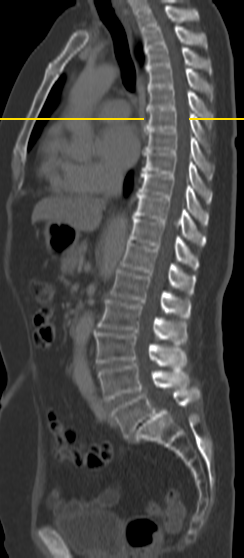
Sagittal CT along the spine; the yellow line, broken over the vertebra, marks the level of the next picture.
The line crosses the T6 vertebral body.
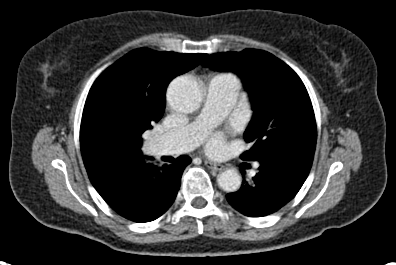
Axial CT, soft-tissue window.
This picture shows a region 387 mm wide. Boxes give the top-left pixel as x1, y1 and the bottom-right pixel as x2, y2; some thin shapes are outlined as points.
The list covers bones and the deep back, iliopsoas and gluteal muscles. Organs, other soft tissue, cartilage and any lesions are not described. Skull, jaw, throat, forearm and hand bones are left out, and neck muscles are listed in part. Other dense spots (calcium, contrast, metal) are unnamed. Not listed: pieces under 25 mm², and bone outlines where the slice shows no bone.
Part of T5: x1=197 y1=220 x2=202 y2=232. The T6 vertebra is at x1=171 y1=169 x2=227 y2=223. Left 4th rib at outline 288,63 296,67 309,81 310,88 318,104 319,129 317,128 316,115 314,114 313,103 307,87 296,70. Left 5th rib at x1=293 y1=175 x2=312 y2=206. Left 6th rib at x1=245 y1=217 x2=278 y2=226. The right 4th rib is at outline 97,70 99,72 93,78 85,95 79,121 78,146 76,146 74,121 76,120 77,106 86,84. Right 5th rib at x1=89 y1=187 x2=112 y2=216. Right 6th rib: x1=131 y1=217 x2=161 y2=231. Sternum: x1=182 y1=41 x2=211 y2=52. Left scapula: x1=296 y1=162 x2=342 y2=216. The right scapula is at x1=52 y1=159 x2=96 y2=214. The left deep back muscles are at x1=205 y1=218 x2=235 y2=234. The right deep back muscles are at x1=168 y1=218 x2=196 y2=234.